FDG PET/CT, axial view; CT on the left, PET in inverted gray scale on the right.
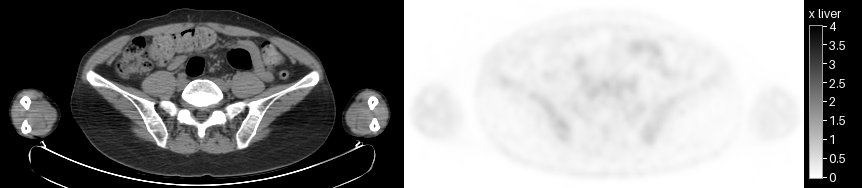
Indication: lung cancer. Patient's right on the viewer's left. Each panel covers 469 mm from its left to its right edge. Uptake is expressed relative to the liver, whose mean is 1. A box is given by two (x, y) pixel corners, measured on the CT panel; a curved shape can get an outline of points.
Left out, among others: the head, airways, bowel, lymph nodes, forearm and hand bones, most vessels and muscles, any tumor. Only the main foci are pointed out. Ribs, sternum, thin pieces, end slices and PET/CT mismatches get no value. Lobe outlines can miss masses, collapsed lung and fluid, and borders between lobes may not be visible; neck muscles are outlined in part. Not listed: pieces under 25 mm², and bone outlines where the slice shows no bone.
Pelvic level.
Anatomy and uptake:
Left iliac artery: (226, 78)-(230, 84)
Right iliac artery: (178, 72)-(185, 77)
Left iliac vein: (214, 79)-(228, 90)
Right iliac vein: (176, 78)-(186, 88)
Left deep back muscles: (205, 128)-(233, 152); mean uptake 0.2 times the liver's
Right deep back muscles: (169, 124)-(197, 152); mean uptake 0.3 times the liver's
Right gluteus maximus: (132, 128)-(148, 138)
Left gluteus medius: outline (301, 88) (308, 89) (306, 97) (268, 127) (261, 129) (260, 125) (272, 105); mean uptake 0.2 times the liver's
Right gluteus medius: outline (97, 88) (109, 89) (128, 101) (139, 114) (144, 126) (137, 124) (101, 96); mean uptake 0.3 times the liver's
Left iliopsoas: (229, 73)-(282, 99); mean uptake 0.2 times the liver's
Right iliopsoas: (118, 71)-(174, 98); mean uptake 0.3 times the liver's
Left ilium: outline (312, 72) (317, 73) (317, 82) (272, 102) (263, 113) (247, 145) (238, 147) (236, 135) (249, 113) (250, 104) (291, 87); mean uptake 0.6 times the liver's
Right ilium: outline (90, 71) (123, 91) (152, 103) (167, 133) (164, 147) (158, 145) (138, 109) (117, 91) (92, 84) (87, 78); mean uptake 0.7 times the liver's
Sacrum: (214, 103)-(249, 121) and (160, 102)-(188, 118)
Vertebra: (182, 80)-(222, 105) and outline (213, 117) (220, 122) (207, 126) (203, 130) (202, 135) (199, 134) (199, 129) (195, 123) (190, 124) (182, 121) (184, 118) (189, 118) (197, 124) (203, 124); mean uptake 0.7 times the liver's